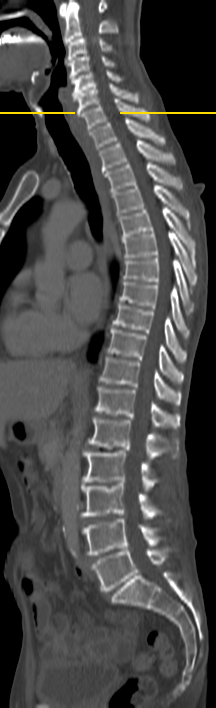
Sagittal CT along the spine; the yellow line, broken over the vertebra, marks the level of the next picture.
Level: C7.
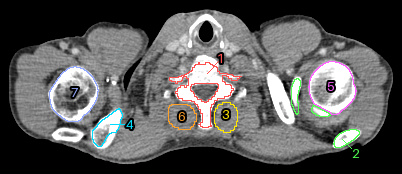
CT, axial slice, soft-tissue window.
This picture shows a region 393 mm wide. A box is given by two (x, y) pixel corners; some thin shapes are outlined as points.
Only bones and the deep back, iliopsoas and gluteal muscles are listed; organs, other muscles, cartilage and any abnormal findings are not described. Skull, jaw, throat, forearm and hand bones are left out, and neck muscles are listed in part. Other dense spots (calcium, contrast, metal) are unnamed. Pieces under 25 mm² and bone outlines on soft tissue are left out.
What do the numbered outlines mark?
1: C7 vertebra
2: left scapula
3: left deep back muscles (part)
4: right clavicle
5: left humerus
6: right deep back muscles (part)
7: right humerus
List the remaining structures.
Part of T1: (237, 90)-(245, 98)
Left clavicle: (268, 72)-(295, 124)
Right scapula: (52, 127)-(82, 141) and (102, 133)-(115, 146)